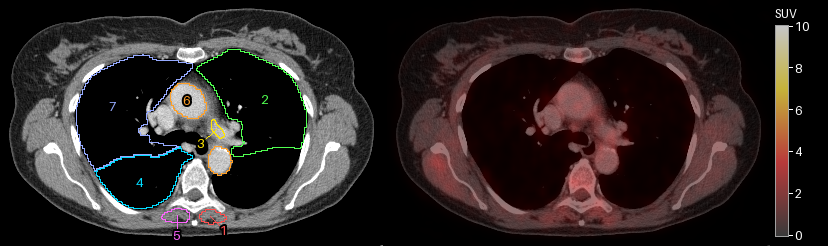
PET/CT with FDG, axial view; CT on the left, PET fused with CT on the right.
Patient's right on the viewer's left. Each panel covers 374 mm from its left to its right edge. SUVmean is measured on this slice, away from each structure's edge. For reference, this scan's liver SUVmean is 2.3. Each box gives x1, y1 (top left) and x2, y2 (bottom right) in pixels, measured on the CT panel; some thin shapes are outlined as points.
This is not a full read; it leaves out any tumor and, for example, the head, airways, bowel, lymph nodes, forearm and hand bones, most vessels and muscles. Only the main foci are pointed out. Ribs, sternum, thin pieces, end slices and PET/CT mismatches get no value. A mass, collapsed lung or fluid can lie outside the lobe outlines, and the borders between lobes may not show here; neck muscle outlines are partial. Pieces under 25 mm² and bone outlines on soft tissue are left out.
Chest.
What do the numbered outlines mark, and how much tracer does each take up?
1: left deep back muscles, SUVmean 1.5
2: left upper lobe, SUVmean 0.4, well below the liver
3: pulmonary artery
4: right lower lobe, SUVmean 0.4, well below the liver
5: right deep back muscles, SUVmean 1.5
6: aorta, SUVmean 1.5, below the liver
7: right upper lobe, SUVmean 0.4, well below the liver
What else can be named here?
Left lower lobe: x1=213 y1=148 x2=300 y2=207; SUVmean 0.4, well below the liver
Left scapula: outline 331,141 339,146 327,153 322,170 312,181 299,190 293,205 286,209 299,187 319,170 325,147
Right scapula: outline 49,143 54,143 59,148 67,173 84,187 99,206 99,209 93,206 84,190 67,177 60,157 56,153 48,153 44,150 44,147
Sternum: x1=177 y1=48 x2=203 y2=62
Vertebra: outline 194,160 200,160 206,171 206,196 220,203 223,210 207,205 193,213 183,205 174,204 179,199 195,203 205,198 200,188 182,190 185,169; SUVmean 2.2
Right ribs: x1=84 y1=65 x2=103 y2=81 and x1=70 y1=94 x2=78 y2=110 and x1=71 y1=126 x2=78 y2=153 and x1=99 y1=185 x2=138 y2=213
Left ribs: x1=279 y1=63 x2=297 y2=78 and x1=304 y1=94 x2=312 y2=114 and x1=299 y1=134 x2=309 y2=167